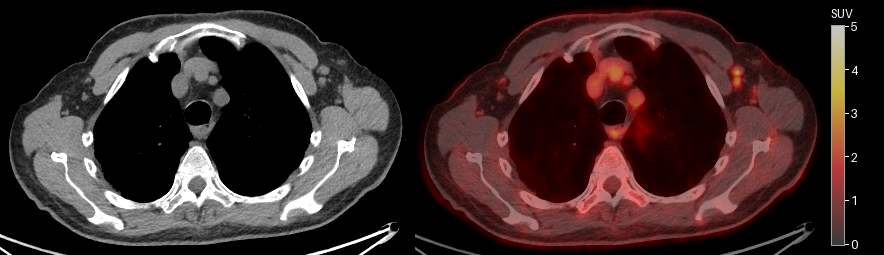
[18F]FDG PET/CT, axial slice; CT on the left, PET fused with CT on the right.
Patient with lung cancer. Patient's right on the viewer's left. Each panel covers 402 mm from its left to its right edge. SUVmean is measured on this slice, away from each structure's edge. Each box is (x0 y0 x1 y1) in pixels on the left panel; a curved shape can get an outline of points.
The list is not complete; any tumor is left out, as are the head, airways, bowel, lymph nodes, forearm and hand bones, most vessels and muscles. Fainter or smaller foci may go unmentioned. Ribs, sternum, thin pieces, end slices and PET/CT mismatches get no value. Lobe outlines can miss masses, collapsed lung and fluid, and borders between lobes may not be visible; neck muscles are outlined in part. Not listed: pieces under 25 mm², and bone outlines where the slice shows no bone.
Chest.
Left lower lobe (218 169 286 195): SUVmean 0.4. Left upper lobe (200 37 309 173): SUVmean 0.4. Right upper lobe, (95 54 191 201), SUVmean 0.4. Left deep back muscles, (203 201 230 221), SUVmean 0.9. Right deep back muscles, (167 202 194 223), SUVmean 1.1. The left scapula is at outline 352,139 352,150 340,155 335,170 314,193 320,208 311,212 294,207 282,218 289,202 309,192 332,170 337,160 338,142, SUVmean 0.8. Right scapula: outline 54,152 66,155 69,179 101,211 119,219 122,228 117,228 111,222 93,222 89,219 94,213 93,207 67,180 64,165 52,159. Sternum: (172 24 237 49). Vertebrae (parts of two levels) (178 146 213 178) and outline 185,179 188,179 186,186 194,194 194,198 187,198 171,211 166,212 164,210 166,204 178,193 and outline 208,180 216,190 233,202 227,206 209,195 203,198 201,193: SUVmean 1.5. Right ribs at (104 72 125 104) and (83 133 91 147) and (85 160 95 177) and outline 177,175 179,186 162,206 126,208 114,204 106,195 110,192 138,203 153,202 170,190. The left ribs are at (292 79 309 108) and (310 133 319 146) and (299 158 311 174) and outline 215,172 219,180 239,196 261,196 281,187 287,187 287,190 280,198 270,201 234,200 217,187 213,180.